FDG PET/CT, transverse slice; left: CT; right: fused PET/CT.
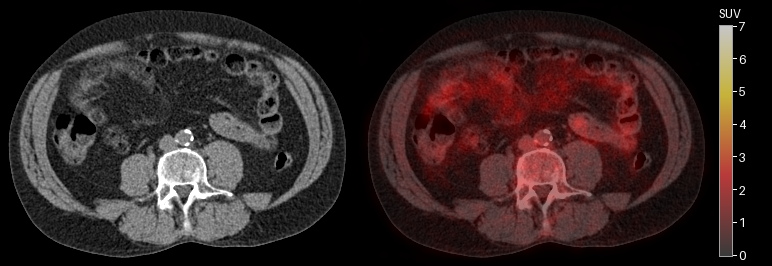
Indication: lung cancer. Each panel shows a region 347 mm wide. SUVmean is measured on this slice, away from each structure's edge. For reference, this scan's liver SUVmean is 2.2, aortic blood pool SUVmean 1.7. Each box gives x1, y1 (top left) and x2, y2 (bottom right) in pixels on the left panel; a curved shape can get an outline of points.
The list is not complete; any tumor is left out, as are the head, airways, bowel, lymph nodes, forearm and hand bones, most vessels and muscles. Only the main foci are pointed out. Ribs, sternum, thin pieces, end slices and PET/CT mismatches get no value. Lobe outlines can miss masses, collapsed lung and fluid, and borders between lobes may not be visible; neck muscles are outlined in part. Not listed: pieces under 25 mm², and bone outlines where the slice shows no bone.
The slice passes through the abdomen.
Structures:
- Aorta: x1=177 y1=130 x2=191 y2=143
- Inferior vena cava: x1=159 y1=135 x2=176 y2=149
- Left deep back muscles: x1=192 y1=199 x2=245 y2=237; SUVmean about 0.7
- Right deep back muscles: x1=122 y1=206 x2=181 y2=242; SUVmean about 0.7
- Left psoas: x1=205 y1=141 x2=241 y2=186; SUVmean about 0.8
- Right psoas: x1=123 y1=153 x2=155 y2=194; SUVmean about 0.8
- Vertebra: x1=151 y1=149 x2=231 y2=215; SUVmean about 1.8